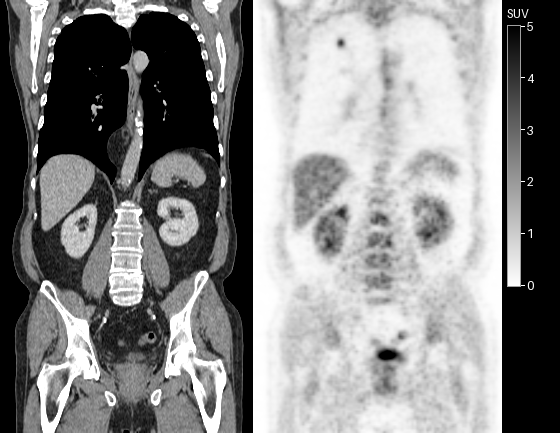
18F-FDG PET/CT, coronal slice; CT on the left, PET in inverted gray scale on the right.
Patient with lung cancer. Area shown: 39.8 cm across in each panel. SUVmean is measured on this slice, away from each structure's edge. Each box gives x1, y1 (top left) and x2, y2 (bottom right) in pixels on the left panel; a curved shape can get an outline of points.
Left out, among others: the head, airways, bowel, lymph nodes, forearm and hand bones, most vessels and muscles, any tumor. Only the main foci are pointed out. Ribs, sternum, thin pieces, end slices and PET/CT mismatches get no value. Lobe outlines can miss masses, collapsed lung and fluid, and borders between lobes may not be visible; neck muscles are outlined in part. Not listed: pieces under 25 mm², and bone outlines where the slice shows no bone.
The plane lies in the back part of the trunk.
| Structure | Location | Uptake |
|---|---|---|
| left adrenal | x1=148 y1=189 x2=155 y2=192 | - |
| bladder | x1=127 y1=352 x2=143 y2=361 | - |
| left kidney | x1=157 y1=197 x2=197 y2=245 | mean SUV 2.5, similar to the liver |
| right kidney | x1=60 y1=204 x2=96 y2=258 | mean SUV 2.7, above the liver |
| liver | x1=40 y1=154 x2=94 y2=230 | mean SUV 2.3 |
| lower lobe of the left lung | x1=139 y1=69 x2=218 y2=179 | mean SUV 0.4, well below the liver |
| lower lobe of the right lung | x1=37 y1=71 x2=127 y2=183 | mean SUV 0.4, well below the liver |
| upper lobe of the left lung | x1=132 y1=13 x2=204 y2=72 | mean SUV 0.3, well below the liver |
| upper lobe of the right lung | x1=47 y1=15 x2=130 y2=100 | mean SUV 0.4, well below the liver |
| spleen | x1=151 y1=152 x2=205 y2=186 | mean SUV 1.4, below the liver |
| aorta | x1=120 y1=99 x2=142 y2=186 and x1=134 y1=51 x2=149 y2=72 | mean SUV 1.3, below the liver |
| left gluteus medius | x1=198 y1=281 x2=228 y2=353 | mean SUV 1.1 |
| right gluteus medius | x1=26 y1=292 x2=53 y2=366 | mean SUV 1.0 |
| left gluteus minimus | outline 195,307 197,307 197,320 199,321 199,335 210,352 210,357 203,355 200,349 195,346 195,341 193,340 189,319 190,313 | mean SUV 1.1 |
| right gluteus minimus | x1=45 y1=311 x2=67 y2=361 | mean SUV 1.0 |
| left psoas muscle | x1=142 y1=219 x2=167 y2=286 | mean SUV 1.1 |
| left iliopsoas muscle | x1=164 y1=285 x2=191 y2=316 | mean SUV 1.0 |
| right psoas muscle | x1=82 y1=221 x2=110 y2=293 | mean SUV 1.1 |
| right iliopsoas muscle | x1=60 y1=291 x2=91 y2=318 | mean SUV 0.9 |
| left iliac bone and acetabulum | outline 202,270 206,272 206,280 192,302 188,319 194,351 186,351 178,355 175,360 178,374 171,374 167,378 165,376 165,364 167,363 167,351 171,333 171,317 186,305 195,288 195,277 | mean SUV 1.4 |
| left ischiopubic ramus and ischium | x1=150 y1=390 x2=160 y2=404 | mean SUV 1.3 |
| right iliac bone and acetabulum | outline 45,279 51,283 61,305 77,319 82,319 86,322 87,338 98,367 97,380 85,378 87,366 81,357 67,355 68,330 65,321 57,307 40,291 40,285 | mean SUV 1.3 |
| right ischiopubic ramus and ischium | x1=104 y1=392 x2=115 y2=406 | mean SUV 1.3 |
| sacrum | x1=113 y1=294 x2=140 y2=305 | mean SUV 1.8 |
| left femur | x1=173 y1=349 x2=225 y2=432 | mean SUV 0.9 |
| right femur | x1=37 y1=354 x2=89 y2=432 | mean SUV 0.9 |
| left humerus | x1=203 y1=0 x2=221 y2=3 | - |
| right humerus | x1=26 y1=0 x2=46 y2=5 | - |
| left scapula | x1=216 y1=32 x2=225 y2=91 and x1=203 y1=2 x2=217 y2=14 | mean SUV 1.3 |
| right scapula | x1=31 y1=0 x2=47 y2=93 | mean SUV 1.3 |
| vertebrae (parts of 8 levels) | x1=102 y1=0 x2=109 y2=3 and x1=112 y1=0 x2=135 y2=6 and x1=115 y1=6 x2=134 y2=23 and x1=121 y1=22 x2=130 y2=27 and x1=121 y1=201 x2=133 y2=205 and x1=114 y1=208 x2=141 y2=228 and x1=110 y1=231 x2=142 y2=250 and x1=109 y1=253 x2=140 y2=273 and x1=109 y1=274 x2=142 y2=291 | mean SUV 2.4 |
| right ribs | x1=84 y1=7 x2=112 y2=14 and x1=62 y1=17 x2=72 y2=23 and x1=52 y1=28 x2=59 y2=33 and x1=48 y1=39 x2=54 y2=46 and x1=47 y1=54 x2=53 y2=63 and x1=45 y1=73 x2=50 y2=81 and x1=40 y1=94 x2=46 y2=106 and x1=38 y1=116 x2=42 y2=128 and x1=33 y1=144 x2=37 y2=156 and x1=31 y1=178 x2=34 y2=188 and x1=34 y1=214 x2=35 y2=218 | - |
| left ribs | x1=137 y1=4 x2=166 y2=12 and x1=179 y1=15 x2=187 y2=20 and x1=191 y1=24 x2=197 y2=29 and x1=198 y1=36 x2=203 y2=42 and x1=201 y1=51 x2=206 y2=59 and x1=206 y1=71 x2=211 y2=80 and x1=211 y1=92 x2=215 y2=104 and x1=214 y1=116 x2=217 y2=128 and x1=218 y1=144 x2=222 y2=155 and x1=221 y1=176 x2=224 y2=186 and x1=216 y1=212 x2=219 y2=216 | - |
Increased uptake in or close to the left kidney lies at x1=173 y1=232 x2=177 y2=235; SUV up to 4.3 here. On PET there is increased uptake at x1=74 y1=240 x2=78 y2=246 and x1=85 y1=210 x2=90 y2=215, in or next to the right kidney (brightest of these: SUV up to 4.4 here).
A focus of increased uptake lies in the right lung field, in or next to the upper lobe of the right lung, at x1=85 y1=41 x2=89 y2=44; SUV up to 3.9 here.